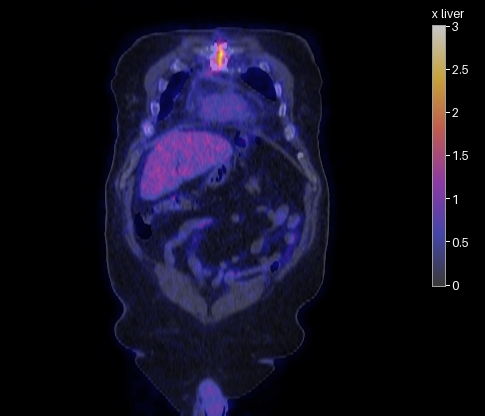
18F-FDG PET/CT, coronal reformat; PET fused with CT.
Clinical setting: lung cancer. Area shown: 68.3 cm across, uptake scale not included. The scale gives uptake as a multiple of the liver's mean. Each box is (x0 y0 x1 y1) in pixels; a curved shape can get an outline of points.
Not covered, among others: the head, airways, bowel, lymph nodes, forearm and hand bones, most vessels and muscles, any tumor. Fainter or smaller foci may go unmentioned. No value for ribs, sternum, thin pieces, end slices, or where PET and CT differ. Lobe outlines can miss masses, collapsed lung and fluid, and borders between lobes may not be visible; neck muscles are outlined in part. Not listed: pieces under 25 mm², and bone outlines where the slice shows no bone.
The plane lies in the front part of the trunk.
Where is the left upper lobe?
At (246 69 272 96).
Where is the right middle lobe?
At (160 88 177 112).
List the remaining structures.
Left rib: (275 84 280 96)
Right upper lobe: (171 72 183 87)
Sternum: (208 44 229 71)
Right ventricle: (202 91 250 121); mean uptake 0.7 times the liver's
Liver: (141 131 231 199); here 1.0 times the whole liver's mean
Stomach: (204 160 230 187); mean uptake 0.4 times the liver's
There is a focus of increased uptake in the sternum (peak uptake 2.5 times the liver's mean), at (217 50 222 62).